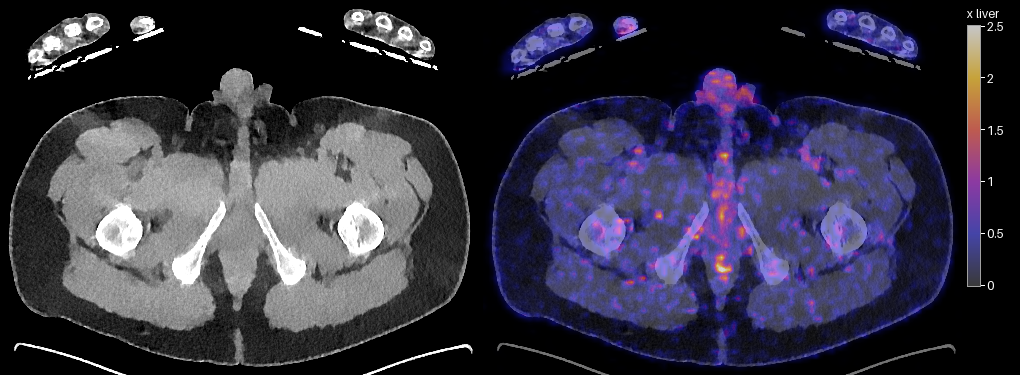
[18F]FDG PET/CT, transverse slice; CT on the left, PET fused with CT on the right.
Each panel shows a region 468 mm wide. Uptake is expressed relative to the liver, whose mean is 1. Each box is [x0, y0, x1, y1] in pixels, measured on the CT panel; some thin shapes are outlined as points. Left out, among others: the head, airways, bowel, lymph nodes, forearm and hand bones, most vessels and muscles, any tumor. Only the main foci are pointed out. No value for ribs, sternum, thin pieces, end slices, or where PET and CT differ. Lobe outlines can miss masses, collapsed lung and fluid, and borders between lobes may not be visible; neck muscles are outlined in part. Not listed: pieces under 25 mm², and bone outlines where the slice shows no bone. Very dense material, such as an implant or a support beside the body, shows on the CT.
Pelvic level.
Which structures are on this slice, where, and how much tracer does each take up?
The left gluteus maximus is at [269, 254, 405, 327], mean uptake 0.3 times the liver's. Right gluteus maximus, [72, 252, 211, 327], mean uptake 0.3 times the liver's. Left inferior pubic (ischiopubic) ramus and ischium outline 256,204 266,214 281,246 306,265 303,276 292,286 282,281 277,270 270,242 254,215: mean uptake 0.6 times the liver's. Right inferior pubic (ischiopubic) ramus and ischium, outline 221,202 224,213 207,239 201,254 200,272 194,281 184,284 173,273 173,260 198,243, mean uptake 0.5 times the liver's. Left femur [337, 202, 384, 255]: mean uptake 0.4 times the liver's. The right femur is at [96, 204, 143, 258], mean uptake 0.5 times the liver's.